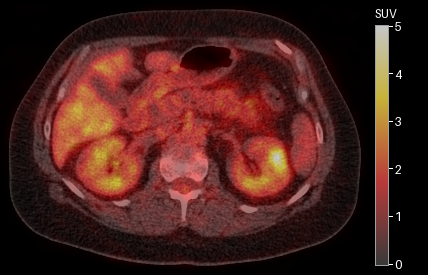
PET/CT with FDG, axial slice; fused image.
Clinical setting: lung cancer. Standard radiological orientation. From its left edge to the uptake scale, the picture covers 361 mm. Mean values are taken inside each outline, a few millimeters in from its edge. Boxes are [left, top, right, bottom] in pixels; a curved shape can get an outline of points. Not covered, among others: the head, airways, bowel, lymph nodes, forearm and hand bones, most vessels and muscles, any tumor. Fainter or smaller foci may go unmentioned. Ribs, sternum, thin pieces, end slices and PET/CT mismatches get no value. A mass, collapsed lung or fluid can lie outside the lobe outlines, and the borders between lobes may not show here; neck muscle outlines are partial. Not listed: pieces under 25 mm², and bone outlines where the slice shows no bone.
The slice passes through the abdomen.
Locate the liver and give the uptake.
At [53, 47, 140, 166] and [144, 50, 177, 70]; SUVmean about 2.3.
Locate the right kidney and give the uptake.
At [76, 136, 143, 194]; SUVmean about 2.5.
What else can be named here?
Pancreas: [149, 88, 238, 124]; SUVmean about 1.6
Left psoas: [209, 164, 218, 184]
Left kidney: [227, 136, 289, 195]; SUVmean about 2.6
Left ribs: [302, 91, 305, 97] and [316, 122, 321, 141] and [289, 184, 309, 203] and [241, 205, 257, 212]
Left deep back muscles: [190, 198, 257, 234]; SUVmean about 0.7
Aorta: [181, 121, 203, 141]; SUVmean about 1.9
Right ribs: [44, 119, 49, 137] and [62, 178, 83, 197] and [113, 199, 128, 204]
Gallbladder: [98, 81, 126, 104]; SUVmean about 1.1
Vertebra: [159, 158, 208, 180] and [170, 190, 198, 220]; SUVmean about 1.3
Inferior vena cava: [155, 124, 171, 133]
Stomach: [144, 44, 237, 97]; SUVmean about 1.1
Right deep back muscles: [104, 201, 178, 232]; SUVmean about 0.6
Spleen: [290, 113, 315, 175]; SUVmean about 1.4
Right psoas: [149, 162, 158, 186]
Increased uptake in or close to the left kidney lies at [272, 152, 281, 165]; peak over SUV 5, where the scale ends.